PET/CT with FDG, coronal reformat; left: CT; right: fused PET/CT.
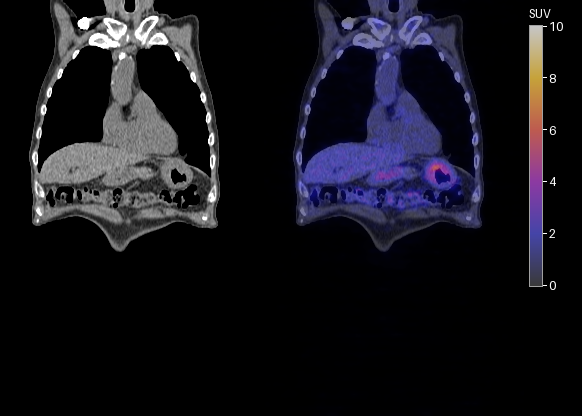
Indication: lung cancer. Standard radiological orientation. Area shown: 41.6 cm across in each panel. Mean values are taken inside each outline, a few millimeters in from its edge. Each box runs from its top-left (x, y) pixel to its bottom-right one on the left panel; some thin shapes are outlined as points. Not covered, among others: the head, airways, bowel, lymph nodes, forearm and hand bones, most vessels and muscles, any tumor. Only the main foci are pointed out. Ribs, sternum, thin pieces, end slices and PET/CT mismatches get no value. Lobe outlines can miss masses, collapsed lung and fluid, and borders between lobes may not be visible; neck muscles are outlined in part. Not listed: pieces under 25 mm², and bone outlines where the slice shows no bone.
The plane lies in the front part of the trunk.
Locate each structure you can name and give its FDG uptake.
Anatomy and uptake:
- Liver: (41, 142) to (144, 183); SUVmean about 2.0
- Left lower lobe: (186, 131) to (209, 173); SUVmean about 0.2
- Right lower lobe: (38, 129) to (73, 170); SUVmean about 0.2
- Right middle lobe: (42, 92) to (106, 141); SUVmean about 0.2
- Left upper lobe: (137, 47) to (206, 153); SUVmean about 0.2
- Right upper lobe: (53, 47) to (111, 100); SUVmean about 0.3
- Stomach: (160, 159) to (192, 188) and (103, 165) to (155, 185); SUVmean about 2.9; in or next to it: peak SUV 5.8 in this picture
- Left thyroid lobe: (128, 9) to (139, 21)
- Right thyroid lobe: (120, 9) to (127, 20)
- Myocardium: outline (158, 116) (167, 122) (171, 122) (177, 131) (178, 143) (171, 153) (157, 153) (151, 149) (145, 140) (144, 127) (147, 122); SUVmean about 1.2
- Right atrium: (101, 103) to (122, 141); SUVmean about 1.1
- Left ventricle: (153, 124) to (174, 149); SUVmean about 1.3
- Right ventricle: (114, 103) to (157, 153); SUVmean about 1.4
- Aorta: (111, 60) to (134, 104); SUVmean about 1.4
- Pulmonary artery: (134, 90) to (153, 104); SUVmean about 1.2
- Left clavicle: (135, 15) to (156, 42); SUVmean about 1.5
- Right clavicle: (104, 19) to (125, 38); SUVmean about 1.2
- Right ribs: (88, 34) to (103, 46) and (73, 51) to (78, 59) and (57, 69) to (61, 78) and (47, 88) to (51, 96) and (42, 105) to (45, 113) and (37, 127) to (41, 138) and (32, 152) to (37, 164) and (35, 182) to (42, 196)
- Left ribs: (153, 34) to (166, 44) and (174, 52) to (178, 61) and (190, 73) to (195, 81) and (200, 94) to (204, 102) and (205, 112) to (209, 121) and (208, 133) to (213, 143) and (210, 156) to (213, 168) and (209, 186) to (214, 200)